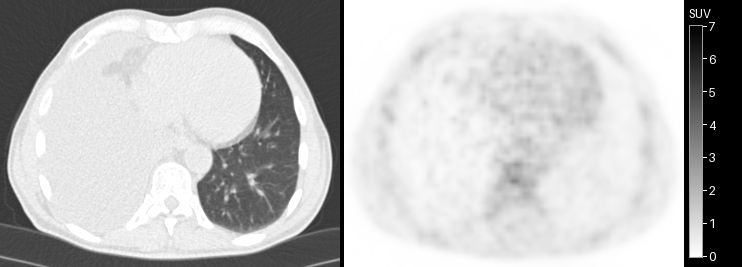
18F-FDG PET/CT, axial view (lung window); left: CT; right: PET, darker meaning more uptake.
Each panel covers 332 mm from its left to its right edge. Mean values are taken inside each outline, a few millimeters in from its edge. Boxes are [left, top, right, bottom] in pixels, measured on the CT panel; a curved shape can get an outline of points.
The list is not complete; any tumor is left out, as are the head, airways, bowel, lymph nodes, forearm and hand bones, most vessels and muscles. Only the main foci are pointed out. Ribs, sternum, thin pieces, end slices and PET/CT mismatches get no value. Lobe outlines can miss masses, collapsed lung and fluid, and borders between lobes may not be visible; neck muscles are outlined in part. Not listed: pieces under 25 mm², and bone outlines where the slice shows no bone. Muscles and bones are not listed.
Thoracic level.
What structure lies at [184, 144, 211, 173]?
Aorta, mean SUV 1.2.
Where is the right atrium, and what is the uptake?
At [130, 68, 183, 122]; mean SUV 1.1.
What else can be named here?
Upper lobe of the left lung: outline 232,35 265,52 285,78 292,102 261,105 262,84 258,69 249,55 233,42; mean SUV 0.3
Left ventricle: [193, 54, 251, 130]; mean SUV 1.2
Right ventricle: [150, 40, 224, 97]; mean SUV 1.1
Lower lobe of the left lung: [198, 103, 300, 233]; mean SUV 0.5
Left atrium: [195, 118, 203, 128]
Heart muscle: outline 225,46 240,49 251,58 257,71 260,96 254,117 246,128 231,139 218,140 205,133 205,129 224,131 231,128 249,105 252,81 247,64 234,53 218,57 195,92 192,114 185,107 184,95 202,61; mean SUV 1.2
IVC: [149, 118, 169, 125]